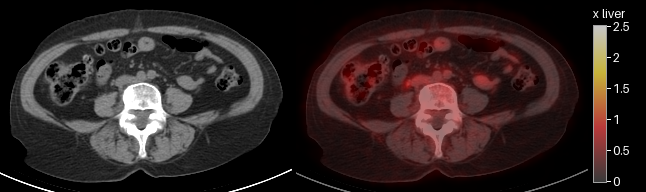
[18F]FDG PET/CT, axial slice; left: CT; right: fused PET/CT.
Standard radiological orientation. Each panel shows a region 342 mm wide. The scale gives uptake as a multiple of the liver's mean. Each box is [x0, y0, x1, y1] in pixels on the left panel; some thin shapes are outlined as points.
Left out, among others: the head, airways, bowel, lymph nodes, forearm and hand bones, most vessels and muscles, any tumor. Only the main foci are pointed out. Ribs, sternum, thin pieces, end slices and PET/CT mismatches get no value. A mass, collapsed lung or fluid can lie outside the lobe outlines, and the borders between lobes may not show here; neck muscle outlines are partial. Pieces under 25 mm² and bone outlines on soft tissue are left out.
Abdominal level.
Left common iliac artery: [147, 70, 155, 78]. Right common iliac artery at [137, 71, 145, 79]. The left deep back muscles are at [149, 124, 193, 160], mean uptake 0.3 times the liver's. The right deep back muscles are at [91, 127, 137, 161], mean uptake 0.3 times the liver's. Left psoas, [166, 88, 189, 112], mean uptake 0.2 times the liver's. The right psoas is at [96, 93, 115, 115], mean uptake 0.2 times the liver's. Vertebrae (parts of two levels), outline 138,83 153,86 159,93 161,108 171,116 166,116 163,120 150,118 156,112 154,108 127,110 133,115 124,120 128,125 140,131 152,123 155,126 155,131 145,139 145,155 142,157 139,155 138,139 128,133 118,117 114,117 125,107 125,90 and [154, 122, 159, 126], mean uptake 0.6 times the liver's.